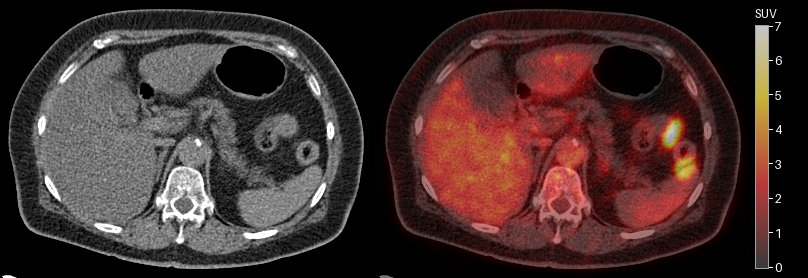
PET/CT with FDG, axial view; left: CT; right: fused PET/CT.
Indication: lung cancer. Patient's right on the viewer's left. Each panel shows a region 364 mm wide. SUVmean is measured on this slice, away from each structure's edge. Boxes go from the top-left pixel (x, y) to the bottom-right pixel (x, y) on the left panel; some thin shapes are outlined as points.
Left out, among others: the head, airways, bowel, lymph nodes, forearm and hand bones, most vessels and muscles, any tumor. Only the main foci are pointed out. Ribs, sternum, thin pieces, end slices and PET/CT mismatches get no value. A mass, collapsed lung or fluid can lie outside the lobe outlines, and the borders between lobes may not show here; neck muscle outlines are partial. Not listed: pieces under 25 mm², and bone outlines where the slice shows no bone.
Abdominal level.
[{"structure": "left adrenal gland", "location": "(218, 163) to (223, 173)"}, {"structure": "right adrenal gland", "location": "(155, 148) to (168, 181)"}, {"structure": "gallbladder", "location": "(101, 79) to (136, 112)", "uptake": "SUVmean 0.9, well below the liver"}, {"structure": "liver", "location": "(44, 49) to (156, 221) and (138, 43) to (228, 93) and (175, 122) to (183, 127)", "uptake": "SUVmean 2.5"}, {"structure": "pancreas", "location": "outline (198, 97) (220, 100) (228, 108) (229, 116) (236, 123) (234, 145) (245, 159) (248, 170) (256, 168) (262, 179) (255, 181) (248, 175) (240, 175) (236, 168) (227, 164) (218, 144) (217, 120) (205, 108) (189, 104)", "uptake": "SUVmean 1.1, below the liver"}, {"structure": "spleen", "location": "(238, 165) to (322, 227)", "uptake": "SUVmean 1.9 outside the focus, below the liver"}, {"structure": "stomach", "location": "(213, 45) to (286, 99)", "uptake": "SUVmean 0.1, well below the liver"}, {"structure": "aorta", "location": "(178, 137) to (209, 165)", "uptake": "SUVmean 2.7, similar to the liver"}, {"structure": "inferior vena cava", "location": "(153, 137) to (174, 147)"}, {"structure": "portal and splenic vein", "location": "(141, 113) to (177, 130) and (210, 123) to (219, 136)"}, {"structure": "left deep back muscles", "location": "(186, 223) to (239, 252)", "uptake": "SUVmean 0.9"}, {"structure": "right deep back muscles", "location": "(127, 220) to (174, 245)", "uptake": "SUVmean 0.9"}, {"structure": "vertebrae (parts of two levels)", "location": "(163, 166) to (206, 227) and (177, 231) to (183, 242)", "uptake": "SUVmean 2.3"}, {"structure": "right ribs", "location": "(60, 63) to (75, 81) and (38, 116) to (45, 132) and (44, 176) to (59, 199) and (157, 197) to (162, 206) and (95, 223) to (120, 232)"}, {"structure": "left ribs", "location": "(309, 76) to (319, 93) and (327, 122) to (333, 138) and (310, 183) to (325, 205) and (207, 202) to (212, 212) and (244, 230) to (277, 238)"}]
A focus of increased uptake lies at the edge of the spleen, at (298, 159) to (316, 177); peak SUV 5.7 in this picture.
There is also increased uptake at (286, 119) to (304, 146) (peak above SUV 7, the top of the scale), outside the named organs.